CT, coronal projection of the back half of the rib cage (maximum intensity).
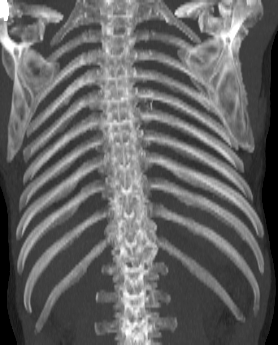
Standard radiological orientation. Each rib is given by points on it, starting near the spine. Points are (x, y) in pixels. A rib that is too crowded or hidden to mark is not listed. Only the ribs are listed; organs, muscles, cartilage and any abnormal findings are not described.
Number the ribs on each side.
Right rib 1: (88, 8) (69, 18)
Left rib 1: (147, 4) (168, 11)
Right rib 2: (89, 19) (69, 29)
Left rib 2: (148, 15) (190, 33)
Right rib 3: (89, 37) (68, 46) (46, 61)
Left rib 3: (148, 35) (168, 39) (188, 46)
Right rib 4: (88, 57) (67, 71)
Left rib 4: (147, 54) (167, 60)
Right rib 5: (87, 78) (68, 94) (48, 111)
Left rib 5: (146, 74) (167, 81) (188, 91)
Right rib 6: (89, 99) (70, 114) (51, 131)
Left rib 6: (147, 94) (168, 100) (190, 111)
Right rib 7: (91, 121) (72, 133) (53, 149)
Left rib 7: (149, 114) (171, 120) (192, 131)
Right rib 8: (94, 142) (74, 154) (55, 170)
Left rib 8: (151, 135) (173, 143) (195, 153)
Right rib 9: (96, 163) (76, 177) (57, 192)
Left rib 9: (154, 158) (176, 168) (197, 178)
Right rib 10: (98, 185) (78, 199) (59, 216)
Left rib 10: (156, 183) (178, 192) (199, 201)
Right rib 11: (100, 214) (80, 226) (61, 243)
Left rib 11: (159, 209) (180, 219) (201, 230)
Right rib 12: (103, 244) (84, 264) (64, 283)
Left rib 12: (161, 242) (183, 258) (206, 276)